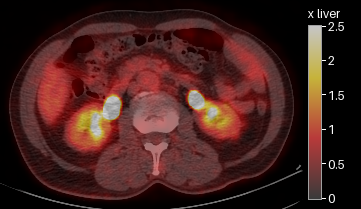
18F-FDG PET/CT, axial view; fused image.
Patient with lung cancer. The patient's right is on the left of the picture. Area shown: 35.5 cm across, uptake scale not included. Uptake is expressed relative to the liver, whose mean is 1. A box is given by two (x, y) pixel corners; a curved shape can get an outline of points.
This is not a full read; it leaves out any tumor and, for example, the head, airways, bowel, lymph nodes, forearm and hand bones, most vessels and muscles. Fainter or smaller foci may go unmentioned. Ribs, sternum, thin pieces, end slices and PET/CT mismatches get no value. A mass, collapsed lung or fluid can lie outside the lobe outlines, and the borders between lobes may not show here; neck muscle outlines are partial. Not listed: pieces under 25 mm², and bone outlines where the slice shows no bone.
Abdominal level.
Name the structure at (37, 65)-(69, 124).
Liver, here 0.9 times the whole liver's mean.
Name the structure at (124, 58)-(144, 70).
Pancreas.
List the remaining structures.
Vertebra: (133, 114)-(177, 132) and outline (163, 143) (166, 146) (159, 153) (157, 164) (158, 173) (154, 174) (153, 155) (145, 147) (145, 144) (157, 146)
Right deep back muscles: (98, 151)-(151, 187); mean uptake 0.3 times the liver's
Aorta: (137, 71)-(159, 89); mean uptake 0.8 times the liver's
Right psoas: (118, 111)-(133, 143); mean uptake 0.3 times the liver's
Left deep back muscles: (161, 150)-(217, 183); mean uptake 0.3 times the liver's
Right kidney: (64, 103)-(110, 151); mean uptake 1.3 times the liver's
Left kidney: (193, 101)-(241, 138); mean uptake 1.1 times the liver's
Inferior vena cava: (128, 83)-(138, 94)
Left psoas: (178, 112)-(194, 140); mean uptake 0.3 times the liver's
On PET there is increased uptake at (188, 91)-(204, 109) and (207, 107)-(217, 119), in or next to the left kidney (brightest of these: peak over 2.5 x liver, where the scale ends). Increased uptake in or close to the right kidney lies at (90, 96)-(120, 137); peak over 2.5 x liver, where the scale ends.